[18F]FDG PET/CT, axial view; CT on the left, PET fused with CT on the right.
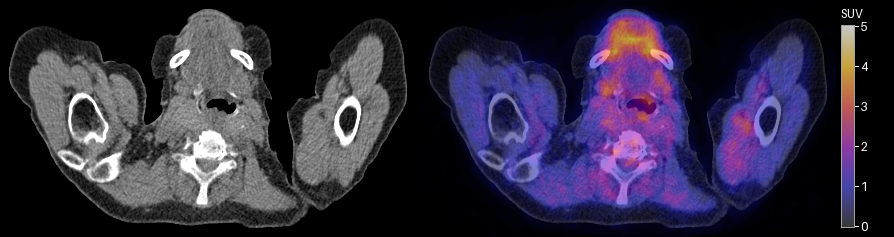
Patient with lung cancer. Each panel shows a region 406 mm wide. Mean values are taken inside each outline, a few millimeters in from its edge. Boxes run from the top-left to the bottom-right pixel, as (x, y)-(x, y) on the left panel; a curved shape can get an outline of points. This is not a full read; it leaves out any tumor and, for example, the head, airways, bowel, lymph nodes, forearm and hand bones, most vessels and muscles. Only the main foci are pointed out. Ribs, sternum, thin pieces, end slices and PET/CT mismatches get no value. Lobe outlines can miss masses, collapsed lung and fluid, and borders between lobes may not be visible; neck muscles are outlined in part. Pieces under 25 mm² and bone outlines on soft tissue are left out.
Level of the lower cervical spine.
On this slice:
Left deep back muscles (part): (210, 176)-(235, 200); SUVmean 1.6
Right deep back muscles (part): (170, 173)-(194, 198); SUVmean 1.7
Right clavicle: (88, 153)-(121, 181); SUVmean 0.6
Left humerus: (334, 96)-(360, 146); SUVmean 0.6
Right humerus: (68, 92)-(108, 145); SUVmean 0.5
Right scapula: (59, 151)-(87, 169)
Cervical vertebrae (parts of three levels): (203, 130)-(220, 138) and (186, 135)-(231, 157) and (230, 151)-(237, 155) and outline (176, 153) (192, 156) (198, 169) (204, 173) (232, 159) (235, 167) (216, 175) (206, 185) (206, 203) (198, 203) (201, 184) (180, 161) (173, 158); SUVmean 2.0
Increased uptake at the level of the lower neck, over 4 cm in front of the spine, near the midline covers (182, 20)-(246, 60) (peak SUV 4.2 in this picture). Focal uptake at the level of the lower neck, over 4 cm in front of the spine, at (182, 79)-(196, 96): peak SUV 3.2 in this picture. A focus of increased uptake lies at the level of the lower neck, left of the midline, in front of the spine, at (218, 112)-(227, 120); peak SUV 3.2 in this picture. Focal uptake at the level of the lower neck, left of the midline, in front of the spine, at (220, 94)-(232, 104): peak SUV 2.9 in this picture. A focus of increased uptake lies in the left arm or shoulder, at (323, 121)-(329, 132); peak SUV 2.9 in this picture. Focal uptake at the level of the lower neck, over 4 cm in front of the spine, at (235, 71)-(242, 84): peak SUV 2.8 in this picture.